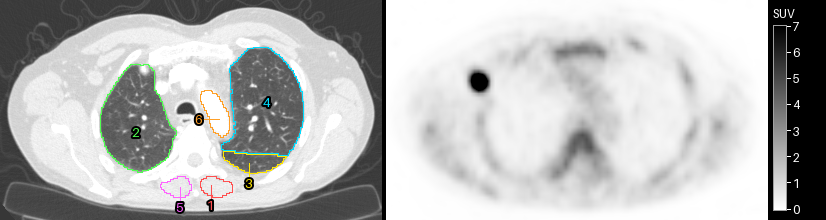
18F-FDG PET/CT, transverse slice (lung window); CT on the left, PET in inverted gray scale on the right.
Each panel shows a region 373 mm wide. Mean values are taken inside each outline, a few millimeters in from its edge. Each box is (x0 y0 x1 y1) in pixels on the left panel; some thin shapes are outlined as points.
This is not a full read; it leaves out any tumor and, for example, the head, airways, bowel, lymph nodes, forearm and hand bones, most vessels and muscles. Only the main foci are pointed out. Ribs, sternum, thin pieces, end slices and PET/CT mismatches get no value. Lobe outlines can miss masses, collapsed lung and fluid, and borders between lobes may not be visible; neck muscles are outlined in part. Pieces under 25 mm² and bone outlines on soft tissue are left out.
The slice passes through the chest.
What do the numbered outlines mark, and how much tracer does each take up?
1: left paraspinal muscles, mean SUV 1.2
2: upper lobe of the right lung, mean SUV 0.4
3: lower lobe of the left lung
4: upper lobe of the left lung, mean SUV 0.4
5: right paraspinal muscles, mean SUV 1.1
6: aorta
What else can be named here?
Left scapula: outline 333,114 340,116 339,122 326,134 320,153 304,168 302,177 296,180 302,166 318,152 327,121
Right scapula: outline 53,124 65,125 68,128 76,159 110,192 109,196 91,190 92,180 74,160 67,138 52,129
Sternum: (162 41 221 61)
Vertebra: (161 125 216 180) and (220 171 225 177)
Right ribs: (121 50 140 70) and (92 110 97 135) and outline 175,147 177,151 175,158 156,178 139,183 130,180 135,174 145,173 165,162 and (100 154 111 170)
Left ribs: (242 39 257 46) and (290 59 305 87) and (301 116 309 143) and (212 150 216 161) and (264 162 291 181)
There is a focus of increased uptake in the chest, right of the midline (peak above the display maximum of SUV 7), at (82 69 103 93). A focus of increased uptake lies in the spine, at (184 133 206 152); SUV up to 4.8 here. Focal uptake in the chest, left of the midline, next to the spine, at (209 144 214 166): SUV up to 3.5 here. Focal uptake in the chest, near the midline, next to the spine, at (186 153 203 160): SUV up to 3.4 here. A focus of increased uptake lies in the chest, right of the midline, next to the spine and a right rib, at (175 148 179 161); SUV up to 3.2 here. Uptake next to a vertebra can come from degenerative change or muscle, though infection, inflammation or a tumor can look alike.